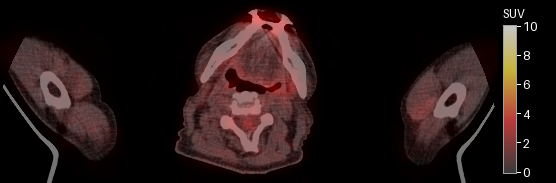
FDG PET/CT, axial view; PET fused with CT.
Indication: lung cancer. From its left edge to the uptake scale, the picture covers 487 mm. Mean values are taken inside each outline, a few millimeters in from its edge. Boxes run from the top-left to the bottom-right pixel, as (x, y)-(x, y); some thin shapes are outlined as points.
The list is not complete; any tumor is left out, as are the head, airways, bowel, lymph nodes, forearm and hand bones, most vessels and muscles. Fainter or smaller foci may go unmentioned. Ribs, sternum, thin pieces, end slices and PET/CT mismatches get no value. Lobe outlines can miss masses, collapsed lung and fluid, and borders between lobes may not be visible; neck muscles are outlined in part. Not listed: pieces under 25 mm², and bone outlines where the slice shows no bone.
Level of the upper cervical spine.
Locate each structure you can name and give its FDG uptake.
| Structure | Location | Uptake |
|---|---|---|
| left humerus | (433, 82)-(465, 118) | SUVmean 0.8 |
| right humerus | (40, 71)-(70, 108) | SUVmean 0.7 |
| cervical vertebrae (parts of two levels) | (234, 92)-(255, 102) and (230, 100)-(260, 114) and (262, 113)-(272, 123) and (221, 117)-(232, 128) and outline (262, 120) (269, 123) (258, 133) (255, 146) (257, 151) (245, 149) (236, 132) (232, 128) (225, 128) (227, 124) (233, 123) (250, 140) | - |
There is a focus of increased uptake at the level of the upper neck, over 4 cm in front of the spine (peak SUV 3.4 in this picture), at (253, 14)-(264, 23). Focal uptake at the level of the upper neck, over 4 cm in front of the spine, left of the midline, at (276, 21)-(283, 24): peak SUV 2.8 in this picture.